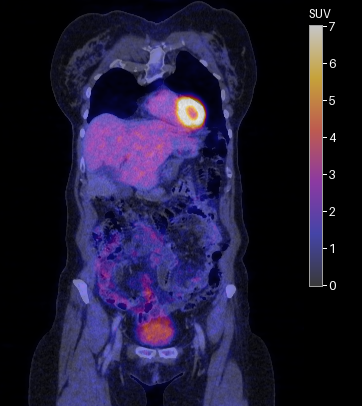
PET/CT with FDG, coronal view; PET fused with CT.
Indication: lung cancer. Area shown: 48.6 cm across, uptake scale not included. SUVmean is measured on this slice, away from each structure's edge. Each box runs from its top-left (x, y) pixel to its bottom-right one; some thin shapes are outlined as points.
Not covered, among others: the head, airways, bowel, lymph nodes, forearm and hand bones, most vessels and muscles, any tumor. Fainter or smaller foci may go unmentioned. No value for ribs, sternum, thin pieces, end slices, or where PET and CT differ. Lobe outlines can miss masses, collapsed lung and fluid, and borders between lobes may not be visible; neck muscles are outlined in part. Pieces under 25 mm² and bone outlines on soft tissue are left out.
The plane lies in the front part of the trunk.
| Structure | Location | Uptake |
|---|---|---|
| bladder | (140, 323) to (172, 345) | SUV up to 4.5 here |
| gallbladder | (115, 181) to (130, 198) and (105, 167) to (116, 175) | mean SUV 1.0 |
| liver | (83, 113) to (195, 198) | mean SUV 2.4 |
| lower lobe of the left lung | (206, 118) to (225, 132) | - |
| middle lobe of the right lung | (87, 79) to (154, 120) | mean SUV 0.4 |
| upper lobe of the left lung | (165, 53) to (222, 124) | mean SUV 0.3 |
| upper lobe of the right lung | (98, 68) to (139, 86) and (149, 81) to (160, 86) | - |
| pancreas | (148, 188) to (163, 194) | - |
| stomach with its contents | (161, 147) to (197, 182) and (141, 194) to (167, 200) | mean SUV 1.3 |
| heart muscle | outline (185, 96) (196, 99) (203, 106) (205, 113) (203, 119) (196, 125) (189, 125) (178, 113) (178, 101) | peak above the display maximum of SUV 7 |
| left ventricle | (183, 101) to (200, 121) | mean SUV 5.1 |
| right ventricle | (147, 89) to (187, 126) | mean SUV 2.5 |
| left external iliac or femoral artery | (194, 323) to (204, 348) | - |
| right external iliac or femoral artery | (112, 315) to (120, 330) | - |
| right femoral artery | (104, 343) to (109, 352) | - |
| left femoral vein | (193, 335) to (197, 346) | - |
| right external iliac or femoral vein | (112, 328) to (121, 353) | mean SUV 1.1 |
| left iliopsoas muscle | (208, 297) to (227, 341) | mean SUV 1.2 |
| right iliopsoas muscle | (87, 298) to (109, 351) | mean SUV 1.2 |
| left pubic bone near the pubic tubercle | (159, 347) to (177, 357) | mean SUV 1.6 |
| left iliac bone | (226, 284) to (235, 296) | - |
| right iliac bone | (73, 280) to (87, 302) | mean SUV 1.4 |
| right pubic bone near the pubic tubercle | (135, 346) to (155, 358) | mean SUV 1.6 |
| sternum | (145, 44) to (164, 82) | - |
| right ribs | (110, 59) to (121, 67) and (95, 74) to (100, 78) and (86, 87) to (90, 97) and (84, 109) to (87, 118) and (80, 129) to (83, 136) and (80, 158) to (83, 170) | - |
| left ribs | (199, 60) to (205, 65) and (212, 73) to (219, 78) and (220, 90) to (224, 98) and (223, 111) to (227, 117) and (228, 129) to (230, 137) and (226, 168) to (231, 176) | - |
Increased uptake in or close to the bladder lies at (143, 325) to (148, 331), (148, 333) to (153, 338) and (153, 323) to (162, 332); brightest of these: SUV up to 4.5 here.